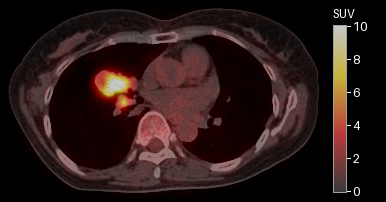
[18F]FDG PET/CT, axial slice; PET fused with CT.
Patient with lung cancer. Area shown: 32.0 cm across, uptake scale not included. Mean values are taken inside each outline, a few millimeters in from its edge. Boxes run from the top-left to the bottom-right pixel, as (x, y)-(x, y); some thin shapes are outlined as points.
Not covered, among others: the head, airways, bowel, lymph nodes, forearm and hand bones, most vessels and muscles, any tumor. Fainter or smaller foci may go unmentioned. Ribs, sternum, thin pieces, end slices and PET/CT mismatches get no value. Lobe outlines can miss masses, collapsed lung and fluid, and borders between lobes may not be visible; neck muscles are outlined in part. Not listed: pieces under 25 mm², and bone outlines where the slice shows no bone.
Thoracic level.
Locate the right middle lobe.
At (59, 67)-(95, 91).
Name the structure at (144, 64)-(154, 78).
Right atrium.
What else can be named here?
Left deep back muscles: (162, 161)-(201, 178); SUVmean about 0.6
Left lower lobe: (186, 115)-(263, 161); SUVmean about 0.6
Left scapula: (272, 91)-(296, 134)
Aorta: (156, 58)-(185, 86) and (176, 121)-(197, 141); SUVmean about 1.3
Sternum: (151, 32)-(177, 43)
Vertebrae (parts of two levels): (137, 112)-(175, 163) and (154, 167)-(159, 177); SUVmean about 2.1
Left atrium: (153, 88)-(203, 118); SUVmean about 1.3
Right deep back muscles: (121, 162)-(152, 180); SUVmean about 0.8
Right lower lobe: (50, 82)-(135, 167); SUVmean about 0.5
Left upper lobe: (195, 36)-(271, 123); SUVmean about 0.4
Right ribs: (96, 39)-(114, 49) and (56, 61)-(71, 75) and (45, 87)-(52, 103) and (44, 116)-(51, 137) and (58, 150)-(83, 174) and (128, 150)-(135, 161)
Main pulmonary artery: (182, 48)-(208, 77); SUVmean about 1.3
Right upper lobe: (67, 44)-(163, 71); SUVmean about 0.5
Left ribs: (213, 32)-(245, 47) and (264, 65)-(275, 80) and (273, 96)-(277, 117) and (255, 130)-(268, 152) and (206, 159)-(240, 171)
A focus of increased uptake lies in the right lung field, at (93, 69)-(133, 110); peak over SUV 10, where the scale ends.